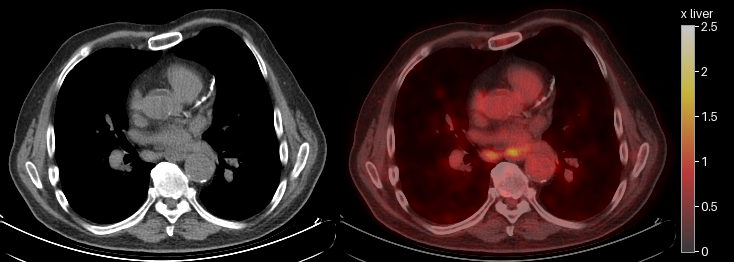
[18F]FDG PET/CT, axial slice; left: CT; right: fused PET/CT.
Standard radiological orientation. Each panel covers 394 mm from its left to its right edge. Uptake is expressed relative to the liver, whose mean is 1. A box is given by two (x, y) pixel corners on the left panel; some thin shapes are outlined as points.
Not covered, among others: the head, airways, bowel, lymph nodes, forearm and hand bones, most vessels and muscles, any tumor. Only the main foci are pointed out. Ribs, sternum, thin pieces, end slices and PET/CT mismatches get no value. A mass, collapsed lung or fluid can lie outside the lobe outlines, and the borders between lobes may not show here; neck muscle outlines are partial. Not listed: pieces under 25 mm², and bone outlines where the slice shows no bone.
Chest.
Structures:
Left lower lobe: (200, 137)-(280, 219); mean uptake 0.3 times the liver's
Right lower lobe: (58, 152)-(153, 223); mean uptake 0.3 times the liver's
Right middle lobe: (54, 60)-(154, 162); mean uptake 0.2 times the liver's
Left upper lobe: (172, 28)-(275, 149); mean uptake 0.2 times the liver's
Right upper lobe: (85, 49)-(160, 67)
Left atrium: (154, 124)-(189, 145)
Right atrium: (127, 85)-(142, 116); mean uptake 0.6 times the liver's
Aorta: (185, 154)-(215, 182) and (144, 95)-(174, 118); mean uptake 0.8 times the liver's
Junction of the right ventricular outflow tract and the main pulmonary artery: (162, 64)-(201, 100); mean uptake 0.6 times the liver's
Left deep back muscles: (177, 215)-(213, 236); mean uptake 0.4 times the liver's
Right deep back muscles: (136, 215)-(165, 237); mean uptake 0.4 times the liver's
Left scapula: (292, 143)-(308, 177)
Right scapula: (26, 162)-(41, 187)
Sternum: (148, 32)-(182, 49)
Vertebrae (parts of three levels): (154, 163)-(189, 197) and (178, 201)-(187, 207) and (156, 202)-(164, 207) and (157, 207)-(189, 222) and (167, 226)-(173, 234)
Right ribs: outline (82, 50) (85, 55) (66, 73) (61, 84) (57, 87) (58, 79) (63, 70) and (47, 128)-(53, 156) and (49, 168)-(57, 185) and (56, 192)-(67, 211) and outline (149, 192) (153, 202) (137, 222) (107, 233) (93, 232) (95, 230) (92, 227) (110, 227) (132, 216) (146, 202)
Left ribs: (247, 43)-(266, 77) and (274, 111)-(282, 135) and (280, 144)-(287, 163) and (270, 181)-(285, 211) and outline (189, 198) (194, 199) (212, 216) (237, 224) (237, 227) (227, 227) (208, 221) (199, 214) (190, 203)
There is a focus of increased uptake in the chest, near the midline, next to the left atrium (peak uptake 1.7 times the liver's mean), at (168, 149)-(176, 154).